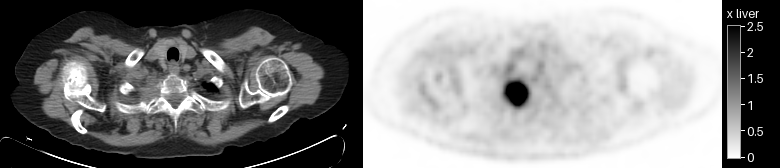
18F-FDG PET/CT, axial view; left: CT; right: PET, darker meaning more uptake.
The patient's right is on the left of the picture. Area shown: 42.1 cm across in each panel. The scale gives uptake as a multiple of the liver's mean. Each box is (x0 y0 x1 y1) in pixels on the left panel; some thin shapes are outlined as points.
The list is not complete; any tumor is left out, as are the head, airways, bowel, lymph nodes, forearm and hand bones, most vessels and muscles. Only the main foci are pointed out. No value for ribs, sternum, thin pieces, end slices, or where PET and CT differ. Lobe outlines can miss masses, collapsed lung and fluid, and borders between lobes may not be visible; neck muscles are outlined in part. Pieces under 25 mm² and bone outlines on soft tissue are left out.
Lower neck and top of the chest.
Anatomy and uptake:
Left upper lobe: (204 83 216 91)
Left thyroid lobe: (169 40 189 59)
Right thyroid lobe: (153 41 169 62)
Left deep back muscles: (180 112 201 132); mean uptake 0.5 times the liver's
Right deep back muscles: (147 113 170 132); mean uptake 0.5 times the liver's
Left clavicle: (205 51 225 72)
Right clavicle: (125 51 141 67)
Left humerus: (256 58 291 98); mean uptake 0.2 times the liver's
Right humerus: (61 61 88 93); mean uptake 0.5 times the liver's
Left scapula: (239 83 268 106) and (270 106 287 120); mean uptake 0.3 times the liver's
Right scapula: outline 88,86 90,95 104,105 104,109 100,111 85,108 82,111 79,121 85,130 83,133 71,122 72,115 79,107 64,92 74,94; mean uptake 0.4 times the liver's
Vertebrae (parts of two levels): (161 75 185 93) and (179 96 202 113) and (148 98 171 113) and (168 109 182 124); mean uptake 0.8 times the liver's
Right ribs: (120 81 133 93) and (119 100 154 113)
Left ribs: (211 76 222 87) and (191 91 227 110)
Focal uptake in the lower neck or upper chest, right of the midline, next to the spine, at (140 79 166 106): peak above 2.5 times the liver's mean, the top of the scale.